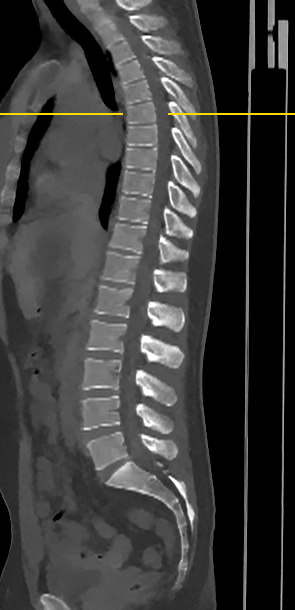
The yellow line on this side view shows where the following axial slice lies.
The slice is at T6.
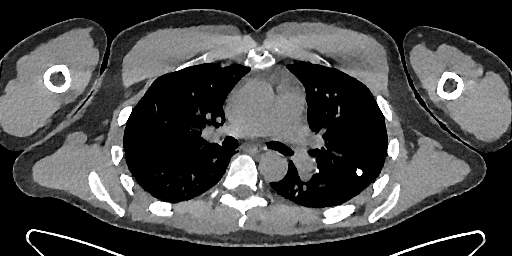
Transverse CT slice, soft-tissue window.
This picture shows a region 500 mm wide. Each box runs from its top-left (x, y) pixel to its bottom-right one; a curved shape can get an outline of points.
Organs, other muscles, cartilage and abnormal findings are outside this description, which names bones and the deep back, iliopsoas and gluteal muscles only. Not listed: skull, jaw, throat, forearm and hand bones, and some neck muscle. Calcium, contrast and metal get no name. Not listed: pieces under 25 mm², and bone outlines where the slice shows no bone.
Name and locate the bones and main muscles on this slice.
Part of T5: (239, 219) to (244, 225). The T6 vertebra is at (224, 156) to (257, 189) and (221, 196) to (263, 213). Left rib 2: (318, 57) to (330, 65). The left rib 3 is at (377, 97) to (391, 121). The left rib 4 is at (388, 140) to (397, 159). The left rib 5 is at (372, 175) to (387, 196). The left rib 6 is at (317, 206) to (353, 222). The right rib 2 is at (175, 55) to (205, 70). Right rib 3: (118, 108) to (131, 125). Right rib 4: (112, 146) to (122, 164). The right rib 5 is at (121, 175) to (133, 194). The right rib 6 is at (151, 202) to (175, 214). Sternum at (245, 48) to (273, 67). Left humerus at (437, 71) to (463, 98). Right humerus at (43, 64) to (69, 92). Left scapula at outline (396, 187) (400, 190) (395, 204) (380, 218) (371, 221) (371, 214) (390, 198). Right scapula: outline (93, 172) (98, 176) (111, 199) (122, 209) (122, 215) (116, 213) (111, 206) (92, 192) (89, 175). Left paraspinal muscles at (248, 208) to (291, 228). Right paraspinal muscles at (194, 206) to (237, 228).